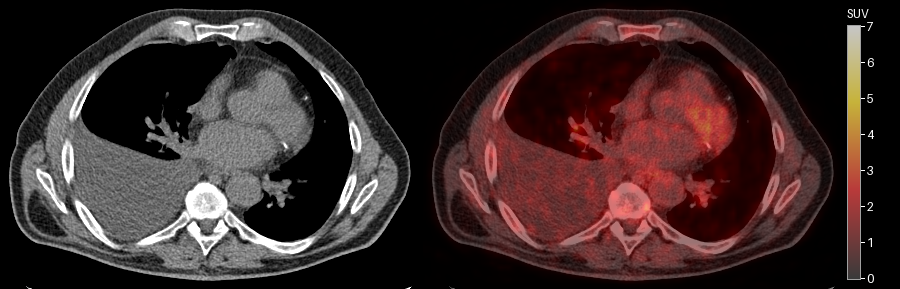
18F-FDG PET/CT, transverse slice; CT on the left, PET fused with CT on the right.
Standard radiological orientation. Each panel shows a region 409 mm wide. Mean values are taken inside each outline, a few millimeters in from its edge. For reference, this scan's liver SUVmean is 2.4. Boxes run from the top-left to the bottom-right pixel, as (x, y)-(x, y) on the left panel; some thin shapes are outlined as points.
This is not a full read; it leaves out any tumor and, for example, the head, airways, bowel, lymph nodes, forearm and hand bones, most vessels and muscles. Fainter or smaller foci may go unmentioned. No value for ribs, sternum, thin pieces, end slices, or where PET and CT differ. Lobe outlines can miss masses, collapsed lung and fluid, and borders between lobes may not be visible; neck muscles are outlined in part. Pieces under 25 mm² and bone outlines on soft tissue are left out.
Thoracic level.
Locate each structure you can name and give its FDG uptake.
The left upper lobe is at outline (277, 43) (285, 44) (307, 61) (333, 92) (347, 120) (350, 159) (328, 154) (291, 160) (311, 140) (315, 106) (308, 86) (289, 64) (260, 46), SUVmean about 0.5, well below the liver. The myocardium is at (263, 98)-(308, 148), SUVmean about 2.6, similar to the liver. Left atrium, (200, 123)-(274, 168), SUVmean about 1.6, below the liver. The right atrium is at (195, 81)-(222, 119), SUVmean about 1.5, below the liver. The left ventricle is at (260, 111)-(263, 119). The right ventricle is at (247, 69)-(291, 102), SUVmean about 1.4, below the liver. Aorta, (226, 172)-(260, 207) and (226, 92)-(251, 120), SUVmean about 1.6, below the liver. The left deep back muscles are at (212, 241)-(260, 265), SUVmean about 1.2. The right deep back muscles are at (158, 238)-(200, 262), SUVmean about 0.9. Left scapula outline (374, 180) (377, 182) (374, 190) (353, 213) (351, 211) (352, 207) (359, 193): SUVmean about 1.5. Right scapula at outline (38, 169) (50, 176) (55, 193) (64, 205) (66, 212) (56, 204) (39, 180) (36, 173). Sternum: (194, 25)-(237, 39). Vertebrae (parts of two levels) at (186, 184)-(226, 219) and (214, 221)-(226, 231) and (187, 223)-(199, 230) and (189, 232)-(223, 253). The right ribs are at outline (92, 77) (93, 80) (76, 119) (74, 117) (73, 120) (70, 120) (70, 111) (81, 89) and (63, 144)-(73, 182) and outline (77, 201) (99, 224) (106, 239) (116, 244) (116, 247) (112, 247) (90, 231) (78, 213) and outline (184, 212) (188, 216) (188, 221) (172, 236) (152, 243) (141, 243) (147, 237) (173, 224). Left ribs at (321, 72)-(343, 100) and (349, 123)-(360, 153) and (337, 175)-(354, 214) and outline (228, 212) (269, 240) (296, 243) (311, 238) (310, 242) (294, 253) (274, 250) (243, 237) (227, 223).